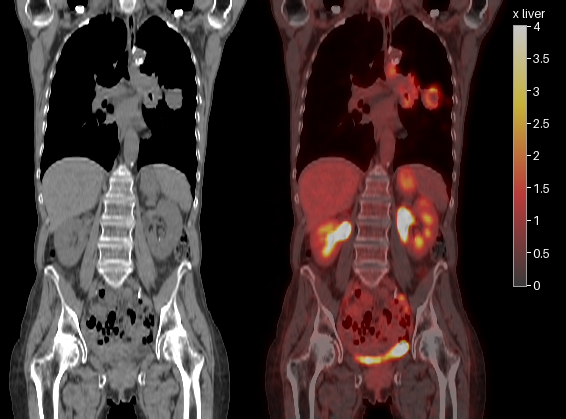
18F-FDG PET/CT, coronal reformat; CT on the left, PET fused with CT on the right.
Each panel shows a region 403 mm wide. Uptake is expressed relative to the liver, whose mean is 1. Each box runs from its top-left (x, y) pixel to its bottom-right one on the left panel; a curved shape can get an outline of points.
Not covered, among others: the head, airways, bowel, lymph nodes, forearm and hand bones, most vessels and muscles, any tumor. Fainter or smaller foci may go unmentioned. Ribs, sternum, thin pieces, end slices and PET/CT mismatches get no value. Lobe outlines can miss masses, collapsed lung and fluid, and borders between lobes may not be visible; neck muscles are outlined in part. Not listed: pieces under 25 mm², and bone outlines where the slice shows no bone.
The plane lies in the middle of the trunk.
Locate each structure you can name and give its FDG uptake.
[{"structure": "bladder", "location": "(128, 347) to (148, 355) and (105, 360) to (114, 362)", "uptake": "peak above the display maximum of 4 x liver"}, {"structure": "left kidney", "location": "(145, 197) to (181, 255)", "uptake": "about 1.6 x liver"}, {"structure": "right kidney", "location": "(54, 216) to (83, 265)", "uptake": "about 1.8 x liver"}, {"structure": "liver", "location": "(43, 159) to (103, 230)", "uptake": "mean uptake on this slice 1.1 times the whole liver's mean"}, {"structure": "lower lobe of the left lung", "location": "(138, 109) to (196, 196)", "uptake": "about 0.2 x liver"}, {"structure": "lower lobe of the right lung", "location": "(41, 113) to (118, 177) and (107, 106) to (113, 112)", "uptake": "about 0.2 x liver"}, {"structure": "middle lobe of the right lung", "location": "(48, 97) to (91, 121)", "uptake": "about 0.1 x liver"}, {"structure": "upper lobe of the left lung", "location": "(137, 19) to (196, 99) and (180, 103) to (195, 118) and outline (163, 100) (165, 100) (168, 108) (161, 108) (160, 112) (157, 112) (156, 115) (150, 115) (149, 112) (145, 112) (145, 109) (149, 109) (150, 113) (151, 109) (159, 109) (162, 105)", "uptake": "about 0.1 x liver"}, {"structure": "upper lobe of the right lung", "location": "(50, 16) to (126, 105)", "uptake": "about 0.2 x liver"}, {"structure": "spleen", "location": "(141, 169) to (191, 208)", "uptake": "about 0.7 x liver away from the focus"}, {"structure": "left atrium", "location": "(113, 100) to (134, 124)", "uptake": "about 0.7 x liver"}, {"structure": "aorta", "location": "(124, 125) to (138, 162) and (134, 50) to (144, 58)", "uptake": "about 0.7 x liver"}, {"structure": "left iliac vein", "location": "(126, 278) to (139, 290) and (142, 291) to (151, 309)"}, {"structure": "right iliac vein", "location": "(89, 281) to (97, 299)"}, {"structure": "pulmonary artery", "location": "(101, 88) to (124, 99) and (136, 75) to (149, 87)"}, {"structure": "left gluteus medius", "location": "(182, 272) to (209, 349)", "uptake": "about 0.3 x liver"}, {"structure": "right gluteus medius", "location": "(26, 275) to (54, 359)", "uptake": "about 0.3 x liver"}, {"structure": "left gluteus minimus", "location": "outline (177, 300) (182, 300) (190, 327) (200, 344) (200, 349) (196, 349) (186, 334) (177, 309)"}, {"structure": "right gluteus minimus", "location": "outline (57, 303) (59, 306) (59, 318) (54, 337) (49, 346) (40, 355) (36, 355) (37, 350) (40, 349) (48, 334)", "uptake": "about 0.3 x liver"}, {"structure": "left psoas muscle", "location": "(136, 209) to (153, 287)", "uptake": "about 0.3 x liver"}, {"structure": "left iliopsoas muscle", "location": "(155, 275) to (174, 309)"}, {"structure": "right psoas muscle", "location": "(79, 209) to (99, 287)", "uptake": "about 0.6 x liver"}, {"structure": "right iliopsoas muscle", "location": "(59, 278) to (81, 315)", "uptake": "about 0.3 x liver"}, {"structure": "left iliac bone and acetabulum", "location": "outline (184, 260) (190, 263) (191, 268) (185, 272) (178, 285) (176, 309) (178, 310) (181, 327) (185, 331) (185, 337) (176, 337) (174, 334) (165, 343) (160, 343) (159, 359) (157, 359) (155, 347) (160, 327) (160, 313) (162, 306) (169, 302) (171, 294) (176, 287) (177, 272)", "uptake": "about 0.3 x liver"}, {"structure": "left ischiopubic ramus", "location": "(138, 372) to (144, 384)"}, {"structure": "right iliac bone and acetabulum", "location": "outline (46, 266) (52, 266) (58, 275) (58, 284) (61, 288) (63, 299) (76, 316) (80, 334) (85, 344) (85, 362) (82, 362) (81, 350) (75, 349) (71, 343) (55, 343) (62, 303) (53, 278) (49, 274) (45, 274) (44, 269)", "uptake": "about 0.4 x liver"}, {"structure": "right ischiopubic ramus", "location": "(99, 375) to (105, 387)"}, {"structure": "left clavicle", "location": "(175, 9) to (181, 15)"}, {"structure": "right clavicle", "location": "(76, 6) to (83, 12)"}, {"structure": "left femur", "location": "(163, 335) to (203, 418)", "uptake": "about 0.2 x liver"}, {"structure": "right femur", "location": "(31, 341) to (78, 418)", "uptake": "about 0.2 x liver"}, {"structure": "left humerus", "location": "(208, 0) to (231, 27)", "uptake": "about 0.1 x liver"}, {"structure": "right humerus", "location": "(26, 0) to (52, 24)", "uptake": "about 0.1 x liver"}, {"structure": "vertebrae (parts of 7 levels)", "location": "(119, 0) to (135, 12) and (114, 166) to (129, 174) and (106, 178) to (133, 199) and (102, 200) to (133, 221) and (100, 222) to (132, 243) and (98, 244) to (131, 265) and (100, 269) to (131, 287)", "uptake": "about 0.6 x liver"}, {"structure": "right ribs", "location": "(79, 19) to (88, 27) and (64, 34) to (69, 43) and (56, 53) to (60, 58) and (51, 72) to (54, 77) and (46, 91) to (50, 96) and (44, 106) to (48, 115) and (42, 122) to (46, 133) and (40, 144) to (43, 155) and (37, 169) to (39, 177) and (39, 194) to (41, 202)"}, {"structure": "left ribs", "location": "(168, 22) to (176, 30) and (185, 38) to (189, 46) and (191, 56) to (195, 62) and (195, 78) to (199, 83) and (196, 94) to (200, 102) and (195, 113) to (198, 121) and (195, 131) to (199, 140) and (196, 150) to (199, 158) and (196, 172) to (199, 180) and (194, 197) to (197, 205)"}]
On PET there is increased uptake at (100, 341) to (152, 365), in or next to the bladder (peak above the display maximum of 4 x liver). On PET there is increased uptake at (141, 206) to (158, 243), (159, 235) to (166, 246) and (167, 216) to (175, 224), in or next to the left kidney (highest among them: peak above the display maximum of 4 x liver). On PET there is increased uptake at (63, 222) to (94, 255), in or next to the right kidney (peak above the display maximum of 4 x liver).
A focus of increased uptake lies in the chest, left of the midline, next to the upper lobe of the left lung, at (169, 84) to (184, 105); up to 2.5 x liver. Focal uptake in the left iliac vein, at (144, 294) to (146, 299): up to 2.3 x liver. There is a focus of increased uptake in the spleen (up to 2.1 x liver), at (147, 181) to (153, 187). Focal uptake in the chest, left of the midline, next to the pulmonary artery, at (132, 66) to (140, 74): up to 2.0 x liver. There is a focus of increased uptake in the chest, left of the midline, next to the upper lobe of the left lung (up to 2.0 x liver), at (148, 97) to (155, 105). There is a focus of increased uptake in the chest, left of the midline, next to the upper lobe of the left lung (up to 1.6 x liver), at (153, 75) to (159, 83).